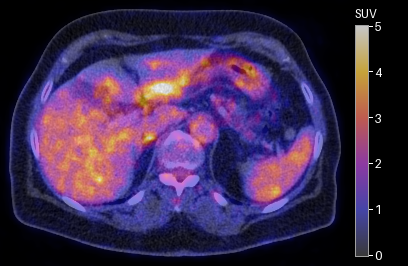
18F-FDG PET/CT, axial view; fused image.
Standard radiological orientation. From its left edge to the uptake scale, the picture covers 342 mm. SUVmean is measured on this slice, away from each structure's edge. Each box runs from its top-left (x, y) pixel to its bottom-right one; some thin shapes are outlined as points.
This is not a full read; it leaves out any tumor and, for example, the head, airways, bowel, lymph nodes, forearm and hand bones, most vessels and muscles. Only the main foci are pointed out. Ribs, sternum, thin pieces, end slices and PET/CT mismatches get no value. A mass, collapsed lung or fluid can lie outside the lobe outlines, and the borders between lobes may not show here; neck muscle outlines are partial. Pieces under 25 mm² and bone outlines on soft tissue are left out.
Abdominal level.
On this slice:
Right adrenal gland: (139, 137) to (152, 153)
Gallbladder: (74, 80) to (114, 110); SUVmean 2.1, below the liver
Liver: (39, 49) to (212, 202); SUVmean 2.6
Pancreas: (227, 103) to (258, 144); SUVmean 1.4, below the liver
Spleen: (238, 126) to (314, 201); SUVmean 2.6, similar to the liver
Stomach: (221, 62) to (271, 99); SUVmean 2.5, similar to the liver
Aorta: (190, 118) to (214, 142); SUVmean 2.1, below the liver
Inferior vena cava: (142, 120) to (169, 136); SUVmean 2.3, similar to the liver
Portal and splenic vein: (107, 111) to (138, 127) and (218, 106) to (229, 121) and (275, 143) to (283, 154)
Left deep back muscles: (184, 189) to (238, 231); SUVmean 0.8
Right deep back muscles: (118, 188) to (174, 228); SUVmean 0.8
Vertebrae (parts of two levels): (168, 131) to (197, 144) and (164, 162) to (197, 168) and (161, 175) to (197, 194)
Right ribs: (41, 80) to (52, 103) and (31, 131) to (39, 157) and (128, 191) to (144, 203) and (64, 197) to (84, 211)
Left ribs: (302, 83) to (312, 104) and (313, 131) to (321, 161) and (214, 192) to (226, 204) and (262, 198) to (288, 211)